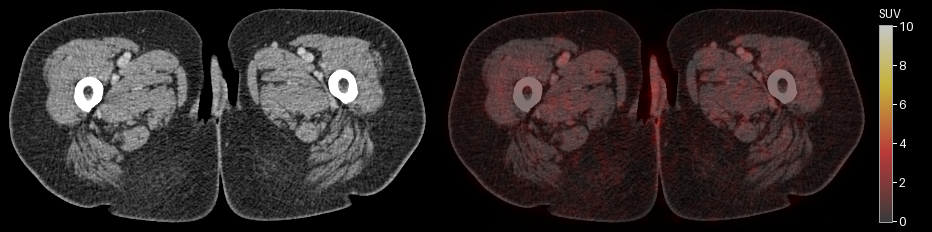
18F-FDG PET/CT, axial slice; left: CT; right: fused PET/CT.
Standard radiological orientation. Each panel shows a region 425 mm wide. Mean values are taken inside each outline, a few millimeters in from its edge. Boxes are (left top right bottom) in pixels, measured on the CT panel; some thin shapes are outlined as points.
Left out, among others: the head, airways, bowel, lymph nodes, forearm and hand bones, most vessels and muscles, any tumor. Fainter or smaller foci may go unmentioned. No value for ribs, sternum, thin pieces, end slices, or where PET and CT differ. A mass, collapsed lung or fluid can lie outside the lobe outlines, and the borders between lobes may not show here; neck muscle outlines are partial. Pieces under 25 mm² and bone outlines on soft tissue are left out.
Level of the upper thighs, below the pelvic bones.
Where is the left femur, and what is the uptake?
At (328 70 357 103); SUVmean 0.6.
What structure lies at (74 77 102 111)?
Right femur, SUVmean 0.7.
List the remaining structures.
Right gluteus maximus: (75 137 116 177); SUVmean 0.6
Left gluteus maximus: (318 137 365 176); SUVmean 0.7